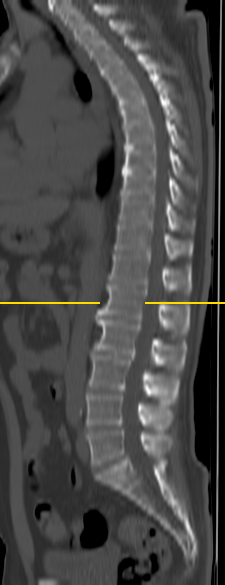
The yellow line on this side view shows where the following axial slice lies.
The slice is at L1.
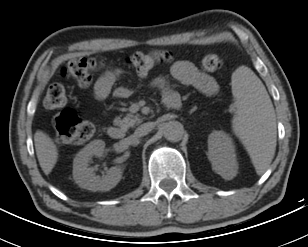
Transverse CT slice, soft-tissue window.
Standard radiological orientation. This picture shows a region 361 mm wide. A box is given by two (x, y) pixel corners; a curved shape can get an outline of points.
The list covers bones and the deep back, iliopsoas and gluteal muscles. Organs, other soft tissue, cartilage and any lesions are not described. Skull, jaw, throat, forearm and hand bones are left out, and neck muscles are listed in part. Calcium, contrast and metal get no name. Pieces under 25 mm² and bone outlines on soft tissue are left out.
L1 vertebra: (141, 148)-(197, 203). The left 8th rib is at (257, 60)-(266, 71). The left 9th rib is at (272, 86)-(278, 99). Left 10th rib: (279, 123)-(283, 138). The left 11th rib is at (259, 170)-(270, 183). Left 12th rib: (217, 191)-(234, 195). Right 9th rib: (27, 104)-(32, 112). The right 10th rib is at (27, 138)-(32, 154). The right 11th rib is at (49, 186)-(65, 199). The right 12th rib is at (98, 202)-(117, 203). Left deep back muscles: (174, 194)-(246, 221). Right deep back muscles: (97, 202)-(165, 223). Right psoas at (143, 176)-(147, 184).